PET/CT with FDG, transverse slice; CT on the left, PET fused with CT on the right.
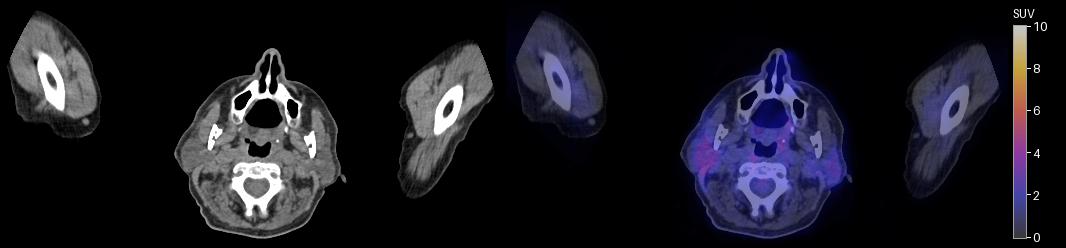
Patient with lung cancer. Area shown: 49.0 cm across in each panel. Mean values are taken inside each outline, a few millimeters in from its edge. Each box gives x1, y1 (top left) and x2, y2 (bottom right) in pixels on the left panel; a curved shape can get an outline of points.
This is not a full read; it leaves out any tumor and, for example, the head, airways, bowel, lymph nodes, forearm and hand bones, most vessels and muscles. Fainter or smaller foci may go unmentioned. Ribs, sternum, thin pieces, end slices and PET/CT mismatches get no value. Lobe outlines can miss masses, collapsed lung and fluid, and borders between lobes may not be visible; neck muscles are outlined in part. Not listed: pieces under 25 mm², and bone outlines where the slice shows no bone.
Level of the upper cervical spine.
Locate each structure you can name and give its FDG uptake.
The left humerus is at x1=434 y1=85 x2=462 y2=135, SUVmean 0.8. The right humerus is at x1=38 y1=52 x2=64 y2=110, SUVmean 1.2. The cervical vertebra is at x1=232 y1=162 x2=279 y2=215, SUVmean 2.1.
There is a focus of increased uptake at the level of the upper neck, far right of the midline (peak SUV 3.3 in this picture), at x1=192 y1=156 x2=206 y2=173.